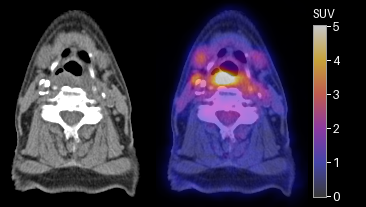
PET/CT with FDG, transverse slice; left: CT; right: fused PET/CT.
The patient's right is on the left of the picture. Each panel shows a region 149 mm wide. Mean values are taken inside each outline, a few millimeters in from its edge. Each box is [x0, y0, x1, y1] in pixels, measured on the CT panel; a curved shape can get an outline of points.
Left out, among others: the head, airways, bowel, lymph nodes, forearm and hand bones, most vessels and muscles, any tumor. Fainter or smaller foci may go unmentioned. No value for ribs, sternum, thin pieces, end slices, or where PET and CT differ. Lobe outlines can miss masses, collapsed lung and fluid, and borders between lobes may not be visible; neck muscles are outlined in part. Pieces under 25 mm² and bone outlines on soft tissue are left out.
Level of the middle cervical spine.
| Structure | Location | Uptake |
|---|---|---|
| cervical vertebrae (parts of two levels) | [63, 87, 79, 91] and outline 80,90 88,100 93,100 86,106 98,107 96,111 101,117 93,123 82,123 76,129 78,140 74,140 72,136 67,137 61,123 45,119 42,112 43,106 57,105 56,100 50,100 60,92 65,97 78,97 | SUVmean 1.8 |
Focal uptake in the middle of the neck, near the midline, in front of the spine, at [54, 69, 88, 86]: peak above SUV 5, the top of the scale. There is a focus of increased uptake in the middle of the neck, right of the midline, in front of the spine (peak SUV 3.6 in this picture), at [37, 76, 43, 82].